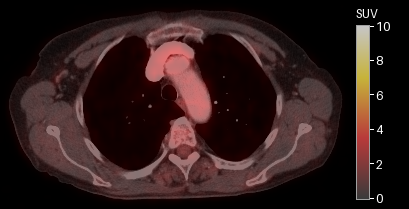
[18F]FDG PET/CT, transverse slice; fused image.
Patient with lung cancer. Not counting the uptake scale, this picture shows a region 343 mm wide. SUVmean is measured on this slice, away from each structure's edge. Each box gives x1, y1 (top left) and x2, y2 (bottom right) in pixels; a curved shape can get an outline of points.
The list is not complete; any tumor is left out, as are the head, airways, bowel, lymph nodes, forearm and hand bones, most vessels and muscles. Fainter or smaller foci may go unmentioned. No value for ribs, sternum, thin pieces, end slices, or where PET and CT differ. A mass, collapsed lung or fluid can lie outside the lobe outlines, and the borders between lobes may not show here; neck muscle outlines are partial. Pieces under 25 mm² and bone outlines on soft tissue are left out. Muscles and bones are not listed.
Thoracic level.
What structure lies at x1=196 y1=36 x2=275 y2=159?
Upper lobe of the left lung, mean SUV 0.5.
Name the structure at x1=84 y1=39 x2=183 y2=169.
Upper lobe of the right lung, mean SUV 0.6.
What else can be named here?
Aorta: x1=175 y1=71 x2=209 y2=121; mean SUV 2.4